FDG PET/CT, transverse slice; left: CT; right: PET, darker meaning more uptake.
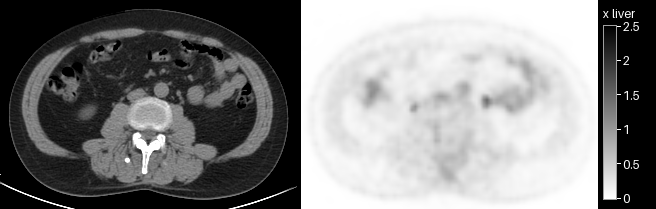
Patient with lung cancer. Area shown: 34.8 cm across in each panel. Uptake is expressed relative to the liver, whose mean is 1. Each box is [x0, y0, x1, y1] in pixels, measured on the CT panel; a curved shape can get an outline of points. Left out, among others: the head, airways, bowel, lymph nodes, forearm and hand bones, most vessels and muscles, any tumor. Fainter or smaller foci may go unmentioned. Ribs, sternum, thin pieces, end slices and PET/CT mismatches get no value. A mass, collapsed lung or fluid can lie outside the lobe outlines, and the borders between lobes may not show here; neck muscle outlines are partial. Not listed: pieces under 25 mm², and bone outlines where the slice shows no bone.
Abdominal level.
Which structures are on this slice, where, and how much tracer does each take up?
[{"structure": "right kidney", "location": "[81, 108, 92, 117]"}, {"structure": "aorta", "location": "[153, 82, 168, 96]"}, {"structure": "inferior vena cava", "location": "[128, 88, 144, 99]"}, {"structure": "left deep back muscles", "location": "[151, 151, 199, 183]", "uptake": "mean uptake 0.3 times the liver's"}, {"structure": "right deep back muscles", "location": "[93, 149, 139, 181]", "uptake": "mean uptake 0.3 times the liver's"}, {"structure": "left psoas", "location": "[172, 106, 193, 144]", "uptake": "mean uptake 0.3 times the liver's"}, {"structure": "right psoas", "location": "[102, 105, 126, 140]", "uptake": "mean uptake 0.4 times the liver's"}, {"structure": "vertebrae (parts of two levels)", "location": "[138, 98, 169, 116] and [132, 133, 139, 144] and [157, 134, 164, 149] and outline 139,139 147,147 154,141 159,143 159,147 152,150 148,156 145,173 142,172 143,153 137,147"}]